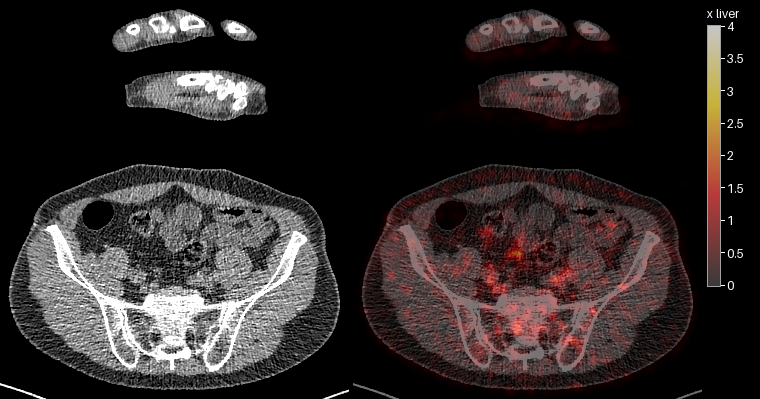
FDG PET/CT, transverse slice; CT on the left, PET fused with CT on the right.
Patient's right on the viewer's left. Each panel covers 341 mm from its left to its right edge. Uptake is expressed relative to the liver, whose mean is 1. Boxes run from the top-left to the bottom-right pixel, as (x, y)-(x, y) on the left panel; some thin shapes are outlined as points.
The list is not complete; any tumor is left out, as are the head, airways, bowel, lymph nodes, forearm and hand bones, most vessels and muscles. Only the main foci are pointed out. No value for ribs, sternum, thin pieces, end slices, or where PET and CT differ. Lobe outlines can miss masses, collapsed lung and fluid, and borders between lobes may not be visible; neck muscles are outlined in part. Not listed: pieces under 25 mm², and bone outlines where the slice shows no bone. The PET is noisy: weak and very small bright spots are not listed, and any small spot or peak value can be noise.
The slice passes through the pelvis.
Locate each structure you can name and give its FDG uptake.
[{"structure": "left iliac artery", "location": "(212, 269)-(217, 279)"}, {"structure": "right iliac artery", "location": "(127, 268)-(134, 274)"}, {"structure": "left iliac vein", "location": "(192, 274)-(214, 288)"}, {"structure": "right iliac vein", "location": "(130, 271)-(145, 282)"}, {"structure": "left deep back muscles", "location": "(178, 360)-(202, 375)", "uptake": "mean uptake 0.2 times the liver's"}, {"structure": "right deep back muscles", "location": "(140, 357)-(166, 373)", "uptake": "mean uptake 0.3 times the liver's"}, {"structure": "left gluteus maximus", "location": "(232, 334)-(280, 368)", "uptake": "mean uptake 0.3 times the liver's"}, {"structure": "right gluteus maximus", "location": "outline (46, 308) (65, 317) (87, 337) (100, 343) (114, 364) (101, 364) (70, 344) (44, 318) (43, 309)", "uptake": "mean uptake 0.2 times the liver's"}, {"structure": "left gluteus medius", "location": "outline (307, 254) (313, 257) (316, 268) (313, 291) (305, 307) (259, 338) (240, 344) (238, 336) (247, 316) (272, 292) (294, 278) (301, 259)", "uptake": "mean uptake 0.2 times the liver's"}, {"structure": "right gluteus medius", "location": "outline (33, 246) (42, 254) (49, 273) (100, 317) (102, 338) (96, 338) (62, 311) (47, 307) (36, 299) (30, 290) (27, 258)", "uptake": "mean uptake 0.2 times the liver's"}, {"structure": "right gluteus minimus", "location": "outline (44, 237) (48, 237) (51, 242) (59, 267) (88, 296) (58, 281) (50, 273) (41, 248)", "uptake": "mean uptake 0.3 times the liver's"}, {"structure": "left iliopsoas", "location": "(215, 237)-(288, 298)", "uptake": "mean uptake 0.3 times the liver's"}, {"structure": "right iliopsoas", "location": "(69, 237)-(126, 294)", "uptake": "mean uptake 0.4 times the liver's"}, {"structure": "left ilium", "location": "outline (294, 231) (305, 235) (306, 241) (297, 249) (288, 276) (249, 306) (228, 358) (216, 370) (209, 370) (204, 362) (204, 352) (223, 324) (226, 303) (245, 299) (274, 276) (286, 256)", "uptake": "mean uptake 0.5 times the liver's"}, {"structure": "right ilium", "location": "outline (52, 225) (59, 228) (75, 264) (86, 278) (100, 291) (119, 300) (131, 355) (133, 359) (136, 356) (136, 364) (132, 367) (124, 365) (113, 353) (98, 300) (60, 267) (52, 235) (46, 230)", "uptake": "mean uptake 0.4 times the liver's"}, {"structure": "sacrum", "location": "(120, 295)-(225, 370)", "uptake": "mean uptake 0.6 times the liver's"}]